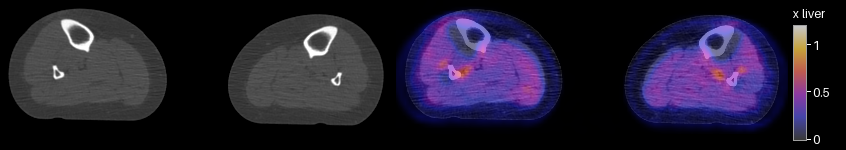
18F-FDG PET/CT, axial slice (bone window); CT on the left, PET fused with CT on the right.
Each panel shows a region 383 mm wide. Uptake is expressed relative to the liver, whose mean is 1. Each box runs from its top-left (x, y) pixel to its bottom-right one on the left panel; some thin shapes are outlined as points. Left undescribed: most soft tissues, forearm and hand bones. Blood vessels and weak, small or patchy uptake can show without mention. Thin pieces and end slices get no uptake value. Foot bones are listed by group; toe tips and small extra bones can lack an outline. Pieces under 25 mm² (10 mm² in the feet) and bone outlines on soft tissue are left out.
Lower legs.
Left fibula at (331, 72) to (341, 85). Right fibula at (52, 65) to (64, 79). Left tibia (303, 25) to (337, 58): mean uptake 0.2 times the liver's. Right tibia (60, 18) to (93, 52): mean uptake 0.2 times the liver's.